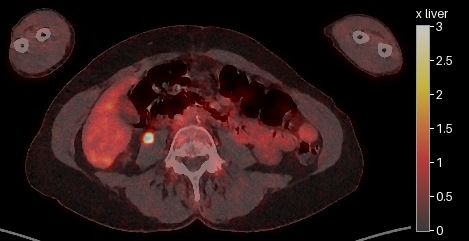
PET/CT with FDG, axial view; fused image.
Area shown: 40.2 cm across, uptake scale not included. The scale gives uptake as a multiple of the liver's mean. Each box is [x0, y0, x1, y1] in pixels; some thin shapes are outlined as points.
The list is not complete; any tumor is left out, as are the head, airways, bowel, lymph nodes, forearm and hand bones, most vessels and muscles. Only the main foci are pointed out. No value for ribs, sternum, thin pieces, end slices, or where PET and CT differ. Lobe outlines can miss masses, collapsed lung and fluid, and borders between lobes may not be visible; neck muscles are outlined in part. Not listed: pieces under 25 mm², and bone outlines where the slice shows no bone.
The slice passes through the abdomen.
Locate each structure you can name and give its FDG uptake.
Structures:
- Gallbladder: [115, 96, 134, 121]; mean uptake 0.6 times the liver's
- Left kidney: [260, 149, 279, 162]
- Liver: [82, 73, 139, 167]; here 1.0 times the whole liver's mean
- Left common iliac artery: [199, 115, 204, 120]
- Left deep back muscles: [202, 173, 261, 219]; mean uptake 0.2 times the liver's
- Right deep back muscles: [128, 175, 192, 220]; mean uptake 0.2 times the liver's
- Left psoas: [220, 130, 252, 165]; mean uptake 0.2 times the liver's
- Right psoas: [137, 130, 165, 165]; mean uptake 0.2 times the liver's away from the focus
- Vertebra: [166, 126, 220, 202]; mean uptake 0.6 times the liver's
A focus of increased uptake lies over the right psoas, at [143, 133, 152, 142]; peak over 3 x liver, where the scale ends.